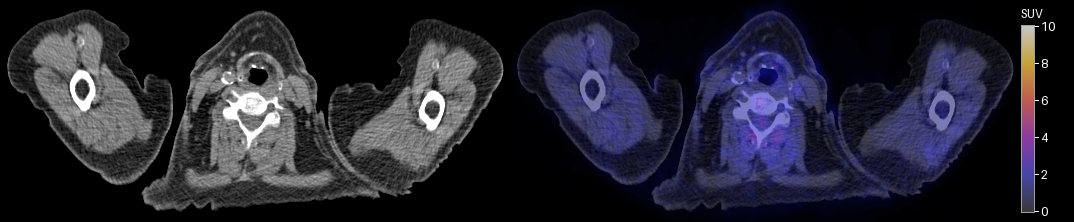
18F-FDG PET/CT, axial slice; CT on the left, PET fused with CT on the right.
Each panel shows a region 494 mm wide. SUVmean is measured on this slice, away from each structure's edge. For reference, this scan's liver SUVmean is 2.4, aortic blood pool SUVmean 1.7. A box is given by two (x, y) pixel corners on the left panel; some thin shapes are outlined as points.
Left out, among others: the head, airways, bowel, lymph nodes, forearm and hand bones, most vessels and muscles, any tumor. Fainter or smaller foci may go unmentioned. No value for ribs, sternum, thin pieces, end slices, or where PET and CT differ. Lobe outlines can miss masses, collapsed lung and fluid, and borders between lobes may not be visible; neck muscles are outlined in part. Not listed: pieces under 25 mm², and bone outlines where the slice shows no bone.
Level of the middle cervical spine.
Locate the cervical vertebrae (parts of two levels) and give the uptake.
At (223, 91)-(282, 118) and outline (274, 111) (279, 115) (277, 126) (270, 123) (265, 124) (248, 144) (248, 136) (240, 126) (240, 122) (246, 131) (254, 131) (261, 127) (266, 116); SUVmean about 2.2.
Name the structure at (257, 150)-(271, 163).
Left deep back muscles (part).
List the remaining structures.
Right humerus: (70, 70)-(94, 111); SUVmean about 1.0
Left humerus: (419, 90)-(444, 130); SUVmean about 1.3